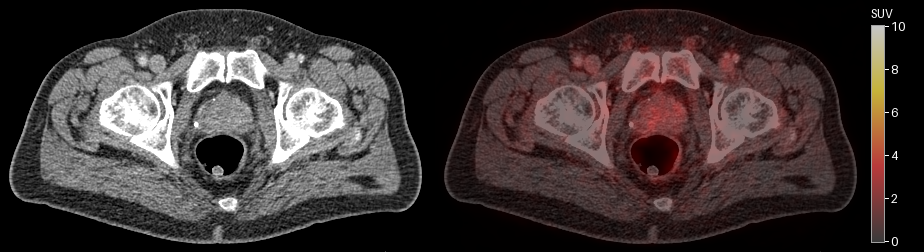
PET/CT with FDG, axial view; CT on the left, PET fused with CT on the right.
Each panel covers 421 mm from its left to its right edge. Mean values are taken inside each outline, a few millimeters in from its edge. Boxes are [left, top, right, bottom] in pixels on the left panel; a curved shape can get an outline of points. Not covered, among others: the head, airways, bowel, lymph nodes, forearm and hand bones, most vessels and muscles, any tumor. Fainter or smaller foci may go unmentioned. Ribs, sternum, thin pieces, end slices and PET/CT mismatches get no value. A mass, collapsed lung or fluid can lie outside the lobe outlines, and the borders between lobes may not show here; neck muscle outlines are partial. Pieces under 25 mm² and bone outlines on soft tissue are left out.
The slice passes through the pelvis.
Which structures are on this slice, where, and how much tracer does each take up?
[{"structure": "left femoral artery", "location": "[297, 55, 304, 62]"}, {"structure": "right femoral artery", "location": "[137, 55, 147, 65]"}, {"structure": "left femoral vein", "location": "[283, 58, 296, 71]"}, {"structure": "right femoral vein", "location": "[150, 55, 166, 71]"}, {"structure": "left gluteus maximus", "location": "[250, 144, 393, 214]", "uptake": "SUVmean about 0.5"}, {"structure": "right gluteus maximus", "location": "[43, 144, 199, 220]", "uptake": "SUVmean about 0.5"}, {"structure": "right gluteus medius", "location": "[51, 107, 84, 146]", "uptake": "SUVmean about 0.8"}, {"structure": "right gluteus minimus", "location": "[80, 123, 92, 136]"}, {"structure": "left iliopsoas", "location": "[310, 58, 343, 96]", "uptake": "SUVmean about 0.8"}, {"structure": "right iliopsoas", "location": "[102, 58, 133, 79]", "uptake": "SUVmean about 0.7"}, {"structure": "left hip bone around the acetabulum", "location": "[271, 83, 310, 163]", "uptake": "SUVmean about 1.0"}, {"structure": "left pubic bone", "location": "[227, 50, 266, 88]", "uptake": "SUVmean about 1.4"}, {"structure": "right hip bone around the acetabulum", "location": "outline 167,81 173,110 170,151 175,166 140,148 131,142 133,137 130,136 149,129 165,116 165,104 153,87", "uptake": "SUVmean about 0.8"}, {"structure": "right pubic bone", "location": "[185, 52, 224, 91]", "uptake": "SUVmean about 1.4"}, {"structure": "coccyx or lowest sacrum", "location": "[219, 198, 236, 210]"}, {"structure": "left femur", "location": "[286, 87, 346, 137] and [354, 130, 359, 140]", "uptake": "SUVmean about 0.6"}, {"structure": "right femur", "location": "[97, 85, 160, 137]", "uptake": "SUVmean about 0.6"}]